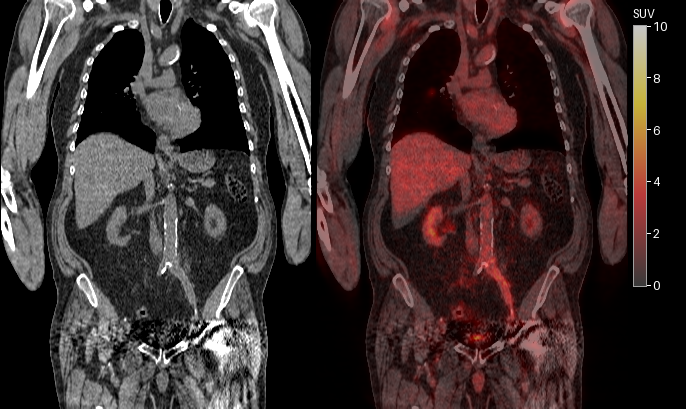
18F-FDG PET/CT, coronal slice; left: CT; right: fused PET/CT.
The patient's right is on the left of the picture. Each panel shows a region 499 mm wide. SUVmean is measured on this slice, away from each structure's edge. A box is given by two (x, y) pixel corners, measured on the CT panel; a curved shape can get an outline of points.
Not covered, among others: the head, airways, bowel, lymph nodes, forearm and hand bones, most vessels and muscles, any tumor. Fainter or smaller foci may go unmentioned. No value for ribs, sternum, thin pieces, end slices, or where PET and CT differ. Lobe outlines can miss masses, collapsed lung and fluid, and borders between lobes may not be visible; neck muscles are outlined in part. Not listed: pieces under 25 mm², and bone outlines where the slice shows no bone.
The plane lies in the middle of the trunk.
Left adrenal gland: (186, 186)-(196, 190). Urinary bladder (157, 332)-(171, 340): SUVmean 3.3, above the liver. Left kidney at (204, 203)-(226, 235). Right kidney, (106, 206)-(129, 245), SUVmean 3.2, above the liver. The liver is at (74, 133)-(142, 228) and (149, 154)-(154, 168), SUVmean 2.5. Left lower lobe (177, 98)-(248, 153): SUVmean 0.2, well below the liver. Right lower lobe (75, 92)-(154, 151): SUVmean 0.4, well below the liver. Right middle lobe: (102, 84)-(134, 108). Left upper lobe, (180, 19)-(235, 113), SUVmean 0.5, well below the liver. Right upper lobe (88, 30)-(143, 93): SUVmean 0.4, well below the liver. Pancreas (202, 178)-(215, 187): SUVmean 1.4, below the liver. Stomach, (176, 150)-(215, 172), SUVmean 1.4, below the liver. The left thyroid lobe is at (174, 0)-(181, 8). Right thyroid lobe (147, 0)-(158, 12): SUVmean 1.4, below the liver. The myocardium is at (171, 103)-(201, 136), SUVmean 2.0, below the liver. Left atrium, (144, 92)-(182, 127), SUVmean 2.1, below the liver. Left ventricle (174, 109)-(190, 127): SUVmean 2.1, below the liver. Aorta (163, 188)-(176, 260) and (159, 47)-(178, 65): SUVmean 2.1, below the liver. The left iliac artery is at outline (169, 259) (176, 259) (189, 280) (195, 298) (196, 314) (183, 288) (182, 281) (175, 277) (169, 269), SUVmean 3.3, above the liver. The right common iliac artery is at (157, 259)-(168, 275). The right external iliac or femoral artery is at (122, 317)-(126, 322). Left external iliac or femoral vein at (190, 313)-(196, 322). The right external iliac or femoral vein is at (124, 319)-(130, 333). Inferior vena cava, (140, 152)-(154, 198) and (149, 220)-(161, 252), SUVmean 2.0, below the liver. Portal and splenic vein: (197, 178)-(203, 181). Pulmonary artery (145, 69)-(174, 87): SUVmean 1.9, below the liver. The left gluteus medius is at (240, 281)-(250, 314), SUVmean 0.9. Left gluteus minimus, (228, 287)-(241, 314), SUVmean 0.8. Right gluteus minimus at (79, 293)-(89, 314). Left iliopsoas, outline (227, 270) (229, 270) (228, 282) (215, 308) (213, 318) (211, 320) (202, 320) (200, 315) (202, 314) (205, 300), SUVmean 1.0. Right iliopsoas, (94, 287)-(119, 361), SUVmean 0.9. Left hip bone outline (235, 265) (241, 266) (242, 271) (232, 285) (224, 307) (218, 311) (218, 320) (221, 322) (214, 325) (208, 334) (207, 339) (213, 341) (213, 344) (188, 342) (184, 350) (172, 355) (168, 363) (164, 363) (164, 351) (176, 345) (179, 341) (193, 340) (200, 330) (203, 330) (205, 326) (216, 318) (216, 310) (227, 288) (232, 268) and (214, 332)-(219, 339): SUVmean 1.2. The right ilium is at (77, 272)-(96, 307), SUVmean 1.1. The right pubic bone is at (138, 343)-(160, 363), SUVmean 1.2. Left clavicle at (222, 0)-(229, 3). Right clavicle: (94, 0)-(105, 3). Right femur at (95, 405)-(102, 408). Left humerus outline (253, 0) (273, 0) (276, 6) (276, 12) (274, 15) (274, 18) (273, 19) (273, 29) (274, 30) (274, 35) (277, 41) (277, 44) (279, 45) (279, 50) (282, 56) (282, 59) (284, 60) (284, 63) (290, 75) (291, 82) (293, 84) (293, 87) (296, 92) (296, 95) (299, 101) (299, 104) (302, 109) (302, 112) (304, 113) (304, 115) (306, 118) (307, 125) (310, 131) (310, 145) (311, 146) (311, 187) (309, 188) (309, 186) (308, 185) (308, 180) (309, 178) (311, 177) (311, 174) (309, 172) (308, 172) (308, 169) (307, 168) (306, 161) (303, 155) (303, 152) (302, 151) (302, 148) (300, 145) (300, 143) (299, 142) (299, 139) (297, 136) (296, 129) (294, 127) (294, 124) (291, 119) (291, 116) (288, 110) (288, 107) (286, 104) (286, 101) (285, 100) (285, 98) (283, 95) (282, 88) (279, 82) (278, 75) (276, 72) (276, 69) (274, 65) (274, 62) (272, 59) (272, 56) (271, 55) (271, 53) (269, 50) (269, 45) (266, 40) (266, 38) (260, 26) (259, 25) (252, 25) (252, 24) (249, 22) (247, 18) (247, 9) (249, 7) (251, 2) (253, 1): SUVmean 0.7. Right humerus, outline (44, 0) (72, 0) (75, 10) (72, 18) (67, 18) (61, 24) (43, 66) (36, 89) (31, 97) (27, 98) (30, 66) (46, 16) and (1, 169)-(9, 183), SUVmean 0.7. Left scapula outline (230, 0) (238, 0) (241, 4) (248, 4) (246, 18) (251, 24) (251, 27) (246, 22) (242, 12) (232, 12) (230, 10): SUVmean 0.8. The right scapula is at (83, 0)-(92, 10), SUVmean 0.8. The right ribs are at (129, 21)-(137, 27) and (112, 26)-(121, 31) and (96, 43)-(102, 50) and (87, 58)-(92, 65) and (82, 73)-(87, 82) and (80, 88)-(85, 98) and (77, 105)-(82, 113) and (73, 124)-(78, 132) and (70, 143)-(73, 151) and (70, 165)-(73, 173). Left ribs at (206, 24)-(215, 31) and (219, 39)-(225, 44) and (229, 54)-(234, 61) and (235, 71)-(238, 78) and (238, 88)-(242, 95) and (239, 103)-(245, 112) and (244, 120)-(248, 130) and (249, 141)-(252, 149) and (251, 163)-(254, 172) and (254, 197)-(257, 202).
On PET there is increased uptake at (112, 214)-(115, 222) and (112, 229)-(119, 235), in or next to the right kidney (highest among them: peak SUV 4.9 in this picture).